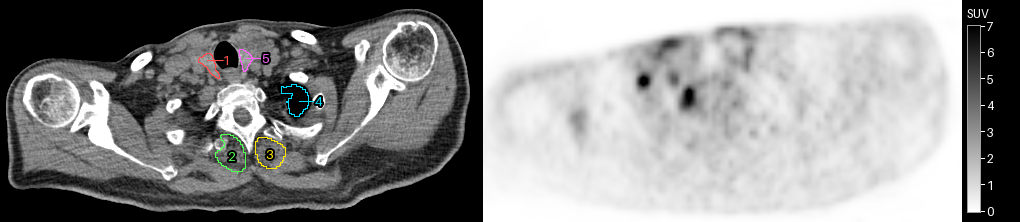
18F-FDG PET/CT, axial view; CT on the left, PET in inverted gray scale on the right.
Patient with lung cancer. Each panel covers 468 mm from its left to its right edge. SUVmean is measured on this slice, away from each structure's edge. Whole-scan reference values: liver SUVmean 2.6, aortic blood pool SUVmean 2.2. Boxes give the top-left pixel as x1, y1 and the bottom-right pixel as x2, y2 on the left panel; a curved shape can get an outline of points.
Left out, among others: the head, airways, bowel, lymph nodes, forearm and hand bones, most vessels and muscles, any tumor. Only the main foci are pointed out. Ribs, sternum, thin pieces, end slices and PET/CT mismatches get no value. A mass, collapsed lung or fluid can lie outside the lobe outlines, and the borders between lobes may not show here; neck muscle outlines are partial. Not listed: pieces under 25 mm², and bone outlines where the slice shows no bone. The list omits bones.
Level of the thoracic inlet.
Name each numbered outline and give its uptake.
1: right thyroid lobe
2: right deep back muscles, SUVmean 1.4
3: left deep back muscles, SUVmean 1.1
4: left upper lobe
5: left thyroid lobe
Focal uptake in the lower neck or upper chest, right of the midline, at x1=154 y1=71 x2=168 y2=89: peak above SUV 7, the top of the scale. A focus of increased uptake lies in the lower neck or upper chest, right of the midline, next to a right rib, at x1=197 y1=85 x2=214 y2=110; peak above SUV 7, the top of the scale. Focal uptake in the lower neck or upper chest, right of the midline, at x1=170 y1=38 x2=198 y2=59: peak SUV 5.5 in this picture. There is a focus of increased uptake in the lower neck or upper chest, left of the midline (peak SUV 4.5 in this picture), at x1=257 y1=29 x2=266 y2=37. Focal uptake in the lower neck or upper chest, left of the midline, at x1=263 y1=48 x2=268 y2=67: peak SUV 4.1 in this picture.